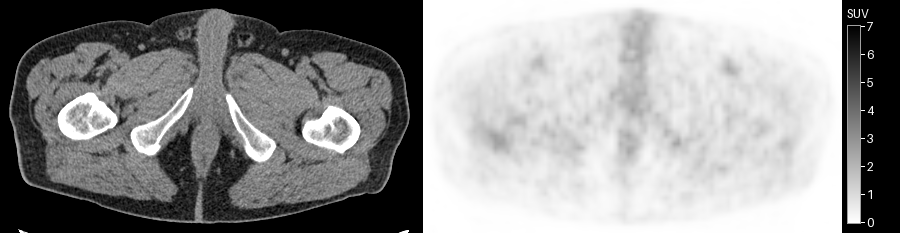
PET/CT with FDG, transverse slice; left: CT; right: PET, darker meaning more uptake.
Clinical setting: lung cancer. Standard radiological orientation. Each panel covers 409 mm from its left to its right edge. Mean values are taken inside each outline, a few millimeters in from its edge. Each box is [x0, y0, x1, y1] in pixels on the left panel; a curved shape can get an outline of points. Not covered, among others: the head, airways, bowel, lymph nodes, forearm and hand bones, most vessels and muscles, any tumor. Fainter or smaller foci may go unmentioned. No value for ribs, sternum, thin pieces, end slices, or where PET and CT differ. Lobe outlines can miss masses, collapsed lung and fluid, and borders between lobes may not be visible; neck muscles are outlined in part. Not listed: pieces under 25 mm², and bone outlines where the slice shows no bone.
Pelvis.
| Structure | Location | Uptake |
|---|---|---|
| left gluteus maximus | [233, 159, 365, 206] | SUVmean about 0.7 |
| right gluteus maximus | [50, 147, 172, 198] | SUVmean about 0.7 |
| left inferior pubic (ischiopubic) ramus and ischium | outline 227,93 231,94 241,115 274,141 274,150 266,160 258,161 247,154 230,115 | SUVmean about 1.4 |
| right inferior pubic (ischiopubic) ramus and ischium | outline 189,88 192,88 192,93 185,110 163,133 154,154 144,154 136,149 130,135 133,128 161,118 | SUVmean about 1.3 |
| left femur | [303, 106, 359, 152] | SUVmean about 1.0 |
| right femur | [57, 92, 116, 140] | SUVmean about 1.3 |